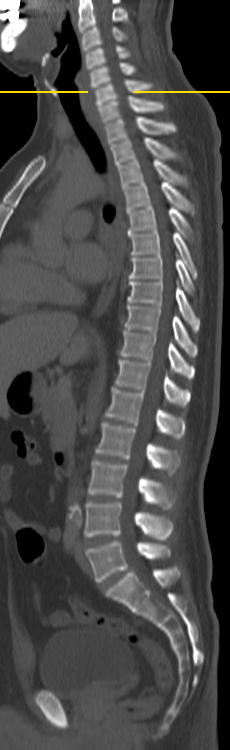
Sagittal CT along the spine; the yellow line, broken over the vertebra, marks the level of the next picture.
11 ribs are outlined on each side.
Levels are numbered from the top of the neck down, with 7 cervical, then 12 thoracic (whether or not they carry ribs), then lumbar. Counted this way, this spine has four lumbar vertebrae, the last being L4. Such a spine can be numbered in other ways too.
Level: C6.
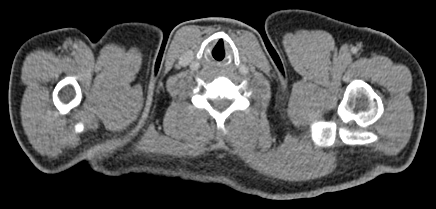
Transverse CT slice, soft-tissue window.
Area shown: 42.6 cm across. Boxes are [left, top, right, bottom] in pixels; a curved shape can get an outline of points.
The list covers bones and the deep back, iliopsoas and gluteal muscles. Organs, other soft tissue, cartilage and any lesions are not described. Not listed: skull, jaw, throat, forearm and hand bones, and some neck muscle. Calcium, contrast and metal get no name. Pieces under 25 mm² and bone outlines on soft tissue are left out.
[{"structure": "C6 vertebra", "location": "[192, 78, 248, 129]"}, {"structure": "left clavicle", "location": "[310, 122, 336, 145]"}, {"structure": "left humerus", "location": "[338, 79, 383, 129]"}, {"structure": "right humerus", "location": "[53, 77, 80, 114]"}, {"structure": "left scapula", "location": "[338, 124, 376, 144]"}, {"structure": "right scapula", "location": "[75, 124, 83, 132]"}, {"structure": "left deep back muscles (part)", "location": "[229, 113, 248, 145]"}, {"structure": "right deep back muscles (part)", "location": "[184, 115, 209, 143]"}]